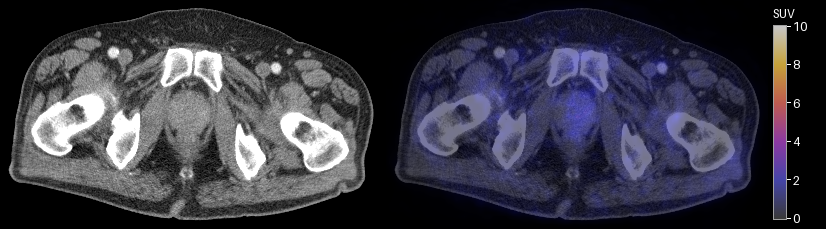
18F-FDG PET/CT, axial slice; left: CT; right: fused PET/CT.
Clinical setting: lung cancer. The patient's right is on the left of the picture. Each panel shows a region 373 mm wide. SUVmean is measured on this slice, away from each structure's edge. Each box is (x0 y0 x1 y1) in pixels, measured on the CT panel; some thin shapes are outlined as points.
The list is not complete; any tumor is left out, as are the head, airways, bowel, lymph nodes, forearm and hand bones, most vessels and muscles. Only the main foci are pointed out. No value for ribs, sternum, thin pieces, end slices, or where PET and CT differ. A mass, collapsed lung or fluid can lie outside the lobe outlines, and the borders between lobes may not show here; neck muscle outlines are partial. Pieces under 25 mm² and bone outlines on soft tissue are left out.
Pelvis.
[{"structure": "left femoral artery", "location": "(271 63 280 73)"}, {"structure": "right femoral artery", "location": "(107 48 117 58)"}, {"structure": "left femoral vein", "location": "(255 62 270 76)"}, {"structure": "right femoral vein", "location": "(118 49 131 64)"}, {"structure": "left gluteus maximus", "location": "(200 176 336 205)", "uptake": "SUVmean about 0.6"}, {"structure": "right gluteus maximus", "location": "(23 152 167 199)", "uptake": "SUVmean about 0.6"}, {"structure": "left iliopsoas", "location": "(281 82 311 108)", "uptake": "SUVmean about 0.8"}, {"structure": "right iliopsoas", "location": "(75 62 105 85)", "uptake": "SUVmean about 0.9"}, {"structure": "left ischium", "location": "(235 125 265 179)", "uptake": "SUVmean about 0.8"}, {"structure": "left pubic bone", "location": "(194 51 222 91)", "uptake": "SUVmean about 1.3"}, {"structure": "right ischium", "location": "(106 114 139 168)", "uptake": "SUVmean about 0.7"}, {"structure": "right pubic bone", "location": "(161 48 193 87)", "uptake": "SUVmean about 1.2"}, {"structure": "left femur", "location": "(280 111 348 171)", "uptake": "SUVmean about 0.5"}, {"structure": "right femur", "location": "(31 91 106 155)", "uptake": "SUVmean about 0.6"}]